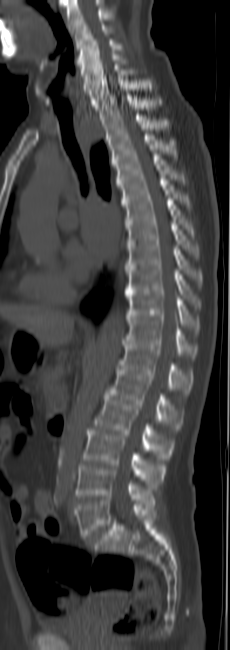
CT, curved sagittal reformat along the spine, bone window.
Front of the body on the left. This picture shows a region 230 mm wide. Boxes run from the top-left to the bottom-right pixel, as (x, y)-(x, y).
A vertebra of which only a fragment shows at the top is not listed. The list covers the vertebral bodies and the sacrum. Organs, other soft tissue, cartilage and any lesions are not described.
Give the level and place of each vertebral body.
C2: (66, 0)-(85, 29) (cut by the top edge). The C3 vertebra is at (75, 28)-(89, 41). The C4 vertebra is at (81, 40)-(98, 54). C5 at (80, 55)-(99, 70). C6 at (84, 70)-(102, 84). C7: (89, 83)-(107, 101). T1 at (99, 99)-(116, 115). T2: (103, 115)-(123, 134). T3: (110, 138)-(133, 159). T4: (115, 155)-(140, 179). T5: (119, 179)-(147, 199). T6: (124, 200)-(154, 219). T7: (127, 220)-(158, 244). T8: (129, 245)-(160, 264). T9 at (128, 265)-(162, 289). T10 at (127, 290)-(163, 319). T11: (127, 320)-(162, 344). The T12 vertebra is at (120, 345)-(159, 374). L1: (109, 375)-(150, 399). The L2 vertebra is at (96, 400)-(137, 429). L3: (83, 430)-(126, 464). L4: (75, 465)-(115, 499). L5 at (75, 500)-(110, 531). The sacrum and coccyx are at (95, 515)-(176, 639).